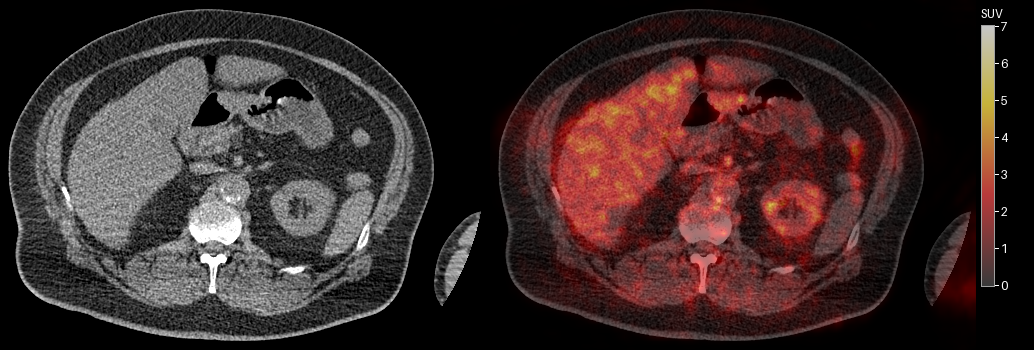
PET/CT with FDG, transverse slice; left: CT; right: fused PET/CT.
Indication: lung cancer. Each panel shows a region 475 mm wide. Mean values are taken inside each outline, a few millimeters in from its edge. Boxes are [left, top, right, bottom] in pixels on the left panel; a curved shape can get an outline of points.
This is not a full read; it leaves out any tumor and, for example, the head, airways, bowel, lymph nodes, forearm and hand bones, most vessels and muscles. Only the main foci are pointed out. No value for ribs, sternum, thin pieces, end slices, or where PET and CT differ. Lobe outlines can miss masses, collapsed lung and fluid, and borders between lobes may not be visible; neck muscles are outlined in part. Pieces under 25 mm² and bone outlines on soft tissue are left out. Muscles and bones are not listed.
Abdomen.
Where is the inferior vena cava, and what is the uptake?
At [189, 160, 217, 173]; SUVmean 1.7.
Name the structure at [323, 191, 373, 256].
Spleen.
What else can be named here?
Left kidney: [271, 180, 334, 236]; SUVmean 2.2
Left adrenal gland: [258, 162, 271, 170]
Pancreas: [200, 123, 242, 155]; SUVmean 1.3
Aorta: [218, 174, 250, 199]; SUVmean 2.1
Liver: [68, 57, 207, 248] and [217, 55, 284, 84]; SUVmean 2.5
Gallbladder: [151, 117, 174, 136]
Stomach: [218, 75, 331, 147]; SUVmean 1.1; in or next to it: peak SUV 4.7 in this picture
On PET there is increased uptake at [278, 203, 284, 209], in or next to the left kidney (peak SUV 4.6 in this picture).